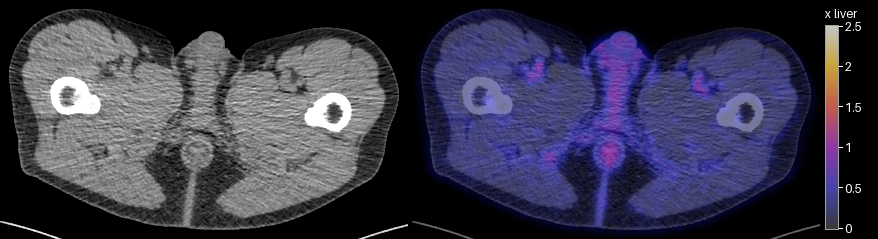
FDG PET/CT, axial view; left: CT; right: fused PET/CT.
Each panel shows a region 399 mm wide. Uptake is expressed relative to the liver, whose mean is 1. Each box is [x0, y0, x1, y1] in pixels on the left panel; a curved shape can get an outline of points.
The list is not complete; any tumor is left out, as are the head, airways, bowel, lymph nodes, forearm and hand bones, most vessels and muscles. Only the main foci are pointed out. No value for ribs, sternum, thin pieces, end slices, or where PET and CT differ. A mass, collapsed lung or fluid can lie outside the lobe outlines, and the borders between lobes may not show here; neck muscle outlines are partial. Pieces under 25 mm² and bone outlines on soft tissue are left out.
Upper thighs.
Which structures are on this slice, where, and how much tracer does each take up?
Left gluteus maximus [221, 143, 354, 215]: about 0.3 x liver. Right gluteus maximus, [39, 126, 162, 206], about 0.3 x liver. Left femur [305, 92, 351, 131]: about 0.2 x liver. Right femur [50, 76, 99, 114]: about 0.3 x liver.